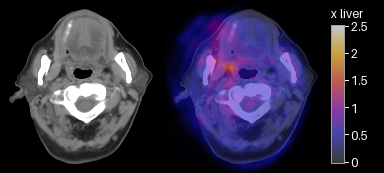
[18F]FDG PET/CT, axial slice; left: CT; right: fused PET/CT.
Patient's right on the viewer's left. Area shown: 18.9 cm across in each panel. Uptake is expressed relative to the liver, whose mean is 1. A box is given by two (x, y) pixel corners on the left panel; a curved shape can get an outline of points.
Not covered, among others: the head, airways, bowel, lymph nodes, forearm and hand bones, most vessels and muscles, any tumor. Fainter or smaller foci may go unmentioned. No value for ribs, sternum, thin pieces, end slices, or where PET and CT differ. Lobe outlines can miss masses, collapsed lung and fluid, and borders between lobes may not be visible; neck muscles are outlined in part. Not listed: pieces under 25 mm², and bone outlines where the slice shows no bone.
Level of the upper cervical spine.
Cervical vertebrae (parts of two levels), (78, 84)-(98, 95) and (96, 85)-(105, 99) and outline (71, 86) (79, 93) (72, 104) (78, 112) (88, 113) (103, 104) (101, 111) (87, 122) (74, 116) (62, 103) (50, 100) (56, 91), mean uptake 0.6 times the liver's.
Focal uptake at the level of the upper neck, right of the midline, in front of the spine, at (61, 64)-(68, 71): peak uptake 1.6 times the liver's mean.